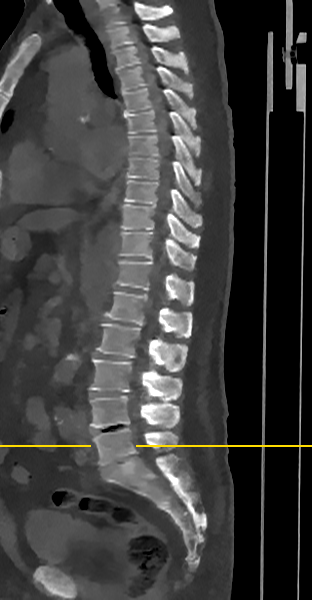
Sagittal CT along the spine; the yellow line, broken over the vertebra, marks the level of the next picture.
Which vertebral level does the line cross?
The slice is at L5.
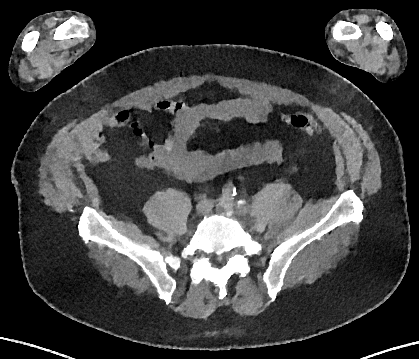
Transverse CT slice, soft-tissue window.
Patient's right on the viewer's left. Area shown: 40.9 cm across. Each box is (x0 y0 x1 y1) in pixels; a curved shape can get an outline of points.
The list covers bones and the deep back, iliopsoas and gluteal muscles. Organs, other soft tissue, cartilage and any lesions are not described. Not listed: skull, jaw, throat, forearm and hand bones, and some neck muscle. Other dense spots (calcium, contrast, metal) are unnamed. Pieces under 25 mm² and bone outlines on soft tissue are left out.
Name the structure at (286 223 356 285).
Left gluteus medius.
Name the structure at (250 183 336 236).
Left iliopsoas muscle.
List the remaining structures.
Right gluteus medius: (86 245 150 292)
Left paraspinal muscles: (231 277 264 313)
Right paraspinal muscles: (179 280 216 315)
L5: (182 216 259 256) and outline 236,256 241,257 239,261 245,272 244,275 234,272 225,280 222,298 216,282 194,278 200,263 207,262 211,270 221,271
Left iliac bone: outline 347,189 352,189 362,202 361,221 339,225 300,248 285,268 273,301 263,274 270,265 274,249 312,228 330,212 340,194
Right psoas muscle: (146 189 189 238)
Right iliac bone: outline 85,206 95,208 126,239 158,251 165,272 175,280 169,304 160,298 156,285 138,262 108,245 83,239 77,223
Right iliacus muscle: (111 217 153 245)
Sacrum: (165 254 179 269)